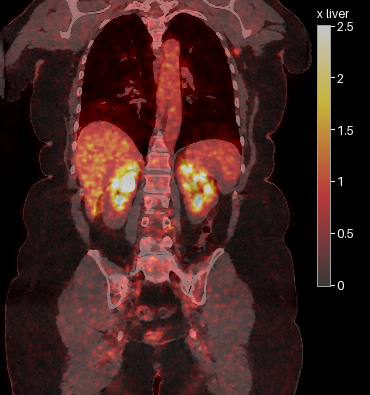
[18F]FDG PET/CT, coronal slice; fused image.
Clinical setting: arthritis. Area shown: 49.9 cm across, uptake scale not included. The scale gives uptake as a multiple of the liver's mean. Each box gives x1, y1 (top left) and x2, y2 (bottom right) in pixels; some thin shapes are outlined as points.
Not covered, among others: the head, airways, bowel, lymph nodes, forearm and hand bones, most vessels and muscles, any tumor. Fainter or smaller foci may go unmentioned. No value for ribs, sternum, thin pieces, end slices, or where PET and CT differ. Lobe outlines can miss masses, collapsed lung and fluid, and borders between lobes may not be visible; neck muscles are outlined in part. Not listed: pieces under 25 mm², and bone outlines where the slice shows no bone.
The plane lies in the middle of the trunk.
The right adrenal gland is at x1=133 y1=164 x2=139 y2=168. Left kidney: x1=177 y1=164 x2=218 y2=223. Right kidney: x1=100 y1=171 x2=137 y2=228. The liver is at x1=75 y1=121 x2=139 y2=218, here 1.1 times the whole liver's mean. Left lower lobe x1=174 y1=69 x2=240 y2=151: mean uptake 0.2 times the liver's. Right lower lobe x1=77 y1=61 x2=153 y2=156: mean uptake 0.3 times the liver's. The left upper lobe is at x1=163 y1=14 x2=229 y2=74, mean uptake 0.2 times the liver's. Right upper lobe x1=82 y1=14 x2=153 y2=89: mean uptake 0.2 times the liver's. Spleen, x1=185 y1=139 x2=239 y2=193, mean uptake 0.8 times the liver's. Aorta, x1=164 y1=40 x2=181 y2=144, mean uptake 0.8 times the liver's. The pulmonary artery is at x1=183 y1=67 x2=192 y2=81. Left gluteus maximus, x1=202 y1=282 x2=251 y2=394, mean uptake 0.2 times the liver's. Right gluteus maximus, x1=59 y1=287 x2=118 y2=394, mean uptake 0.2 times the liver's. The left gluteus medius is at x1=208 y1=254 x2=234 y2=315, mean uptake 0.2 times the liver's. Right gluteus medius x1=71 y1=256 x2=104 y2=308: mean uptake 0.2 times the liver's. Left psoas at x1=171 y1=182 x2=179 y2=221. Left iliacus at x1=195 y1=260 x2=204 y2=268. Right psoas x1=124 y1=184 x2=142 y2=243: mean uptake 0.1 times the liver's. The right iliacus is at x1=102 y1=257 x2=118 y2=271. The left ilium is at outline 218,247 221,247 223,251 207,272 204,301 201,304 196,304 188,294 192,277 208,264 213,251, mean uptake 0.5 times the liver's. Left hip bone at x1=190 y1=329 x2=195 y2=336. Right ilium, outline 90,249 97,251 107,272 115,272 122,280 121,289 123,295 118,305 113,308 109,308 107,304 107,280 93,257 87,253, mean uptake 0.5 times the liver's. Right hip bone at x1=117 y1=332 x2=120 y2=339. The sacrum is at x1=131 y1=254 x2=191 y2=294 and x1=122 y1=275 x2=127 y2=291, mean uptake 0.6 times the liver's. The left scapula is at outline 204,0 215,5 226,5 229,0 234,0 233,9 242,21 244,28 249,29 249,35 244,38 240,21 232,11 222,8 221,6 210,5. Right scapula outline 66,0 78,0 76,5 82,11 100,10 105,7 106,9 77,16 70,26 69,35 66,39 61,35 61,31 65,31 68,28 72,19 72,12: mean uptake 0.4 times the liver's. Vertebrae (parts of 11 levels) x1=144 y1=0 x2=151 y2=1 and x1=157 y1=0 x2=164 y2=3 and x1=133 y1=0 x2=148 y2=9 and x1=160 y1=0 x2=177 y2=9 and x1=147 y1=10 x2=167 y2=30 and x1=151 y1=31 x2=162 y2=43 and x1=154 y1=44 x2=160 y2=46 and x1=151 y1=135 x2=167 y2=149 and x1=145 y1=152 x2=170 y2=169 and x1=143 y1=174 x2=169 y2=191 and x1=144 y1=194 x2=168 y2=211 and x1=140 y1=216 x2=148 y2=225 and x1=163 y1=216 x2=170 y2=226 and x1=140 y1=235 x2=172 y2=253: mean uptake 0.7 times the liver's. Right ribs: x1=124 y1=4 x2=132 y2=10 and x1=142 y1=16 x2=146 y2=23 and x1=99 y1=20 x2=109 y2=26 and x1=88 y1=40 x2=93 y2=46 and x1=82 y1=55 x2=85 y2=63 and x1=79 y1=71 x2=82 y2=79 and x1=77 y1=87 x2=81 y2=95 and x1=77 y1=104 x2=79 y2=111 and x1=74 y1=121 x2=78 y2=131 and x1=72 y1=141 x2=75 y2=150 and x1=70 y1=166 x2=74 y2=173 and x1=80 y1=189 x2=82 y2=195. Left ribs at outline 179,10 199,12 204,16 205,19 199,15 193,15 186,13 185,11 180,11 179,13 172,15 170,19 165,21 166,15 and x1=216 y1=31 x2=221 y2=39 and x1=225 y1=47 x2=229 y2=56 and x1=230 y1=64 x2=234 y2=71 and x1=232 y1=80 x2=236 y2=90 and x1=235 y1=99 x2=238 y2=106 and x1=235 y1=115 x2=238 y2=124 and x1=240 y1=136 x2=243 y2=145 and x1=241 y1=164 x2=243 y2=173 and x1=232 y1=192 x2=236 y2=199.
On PET there is increased uptake at x1=181 y1=165 x2=191 y2=173, x1=192 y1=172 x2=205 y2=186 and x1=193 y1=194 x2=202 y2=209, in or next to the left kidney (brightest of these: peak over 2.5 x liver, where the scale ends). Increased uptake in or close to the right kidney lies at x1=111 y1=177 x2=118 y2=189, x1=114 y1=195 x2=125 y2=208 and x1=120 y1=164 x2=137 y2=191; brightest of these: peak over 2.5 x liver, where the scale ends.